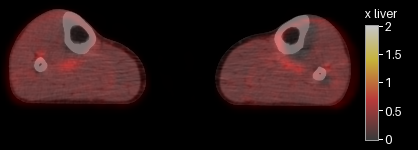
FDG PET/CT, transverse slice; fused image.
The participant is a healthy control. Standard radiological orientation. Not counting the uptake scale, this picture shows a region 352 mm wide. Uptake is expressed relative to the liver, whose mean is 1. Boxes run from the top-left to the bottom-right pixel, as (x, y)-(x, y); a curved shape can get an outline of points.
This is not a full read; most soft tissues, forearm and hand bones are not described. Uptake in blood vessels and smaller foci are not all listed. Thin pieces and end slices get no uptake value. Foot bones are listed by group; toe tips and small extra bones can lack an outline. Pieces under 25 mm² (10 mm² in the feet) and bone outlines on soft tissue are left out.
Lower legs.
[{"structure": "left fibula", "location": "(313, 67)-(325, 80)"}, {"structure": "right fibula", "location": "(34, 58)-(46, 71)"}, {"structure": "left tibia", "location": "(275, 15)-(309, 54)", "uptake": "about 0.2 x liver"}, {"structure": "right tibia", "location": "(62, 12)-(95, 53)", "uptake": "about 0.1 x liver"}]